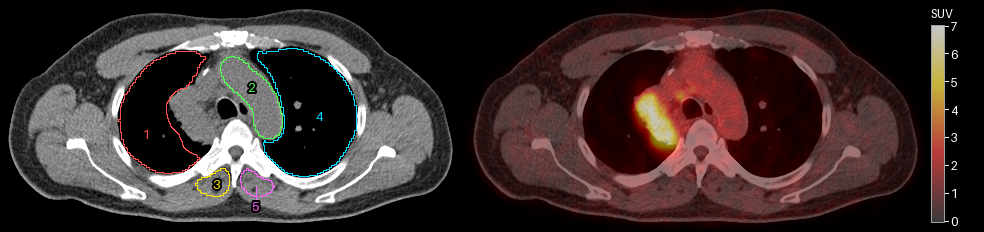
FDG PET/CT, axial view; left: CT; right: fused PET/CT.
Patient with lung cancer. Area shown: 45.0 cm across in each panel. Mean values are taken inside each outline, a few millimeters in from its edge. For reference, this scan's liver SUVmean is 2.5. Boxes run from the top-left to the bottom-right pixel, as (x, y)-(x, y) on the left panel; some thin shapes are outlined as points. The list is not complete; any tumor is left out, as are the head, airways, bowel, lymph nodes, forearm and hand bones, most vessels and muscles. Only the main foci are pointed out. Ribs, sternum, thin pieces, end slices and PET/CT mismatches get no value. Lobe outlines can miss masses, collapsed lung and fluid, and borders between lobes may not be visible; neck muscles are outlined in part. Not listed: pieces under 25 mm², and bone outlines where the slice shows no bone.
The slice passes through the chest.
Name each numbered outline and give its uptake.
1: right upper lobe, SUVmean 0.6, well below the liver
2: aorta, SUVmean 1.9, below the liver
3: right deep back muscles, SUVmean 0.8
4: left upper lobe, SUVmean 0.6, well below the liver
5: left deep back muscles, SUVmean 0.7
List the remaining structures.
Left scapula: outline (383, 146) (393, 149) (394, 155) (379, 157) (364, 175) (336, 192) (332, 201) (316, 199) (346, 185) (363, 173)
Right scapula: outline (79, 138) (84, 141) (90, 158) (100, 169) (118, 181) (140, 190) (145, 196) (123, 196) (122, 187) (97, 169) (83, 149) (67, 146) (68, 140)
Sternum: (215, 30)-(253, 47)
Vertebrae (parts of two levels): outline (235, 120) (248, 128) (251, 134) (248, 150) (263, 163) (269, 175) (261, 175) (251, 164) (241, 161) (244, 148) (239, 144) (226, 149) (229, 161) (224, 161) (208, 175) (201, 173) (206, 163) (223, 150) (221, 137) (224, 129) and (230, 165)-(240, 185); SUVmean 1.4
Right ribs: (170, 42)-(188, 50) and (112, 89)-(123, 116) and (113, 139)-(131, 165) and outline (216, 139) (218, 150) (199, 172) (177, 184) (164, 185) (153, 181) (152, 177) (155, 176) (185, 173) (211, 149)
Left ribs: (329, 57)-(351, 81) and (357, 106)-(365, 135) and outline (255, 140) (265, 156) (289, 176) (300, 179) (320, 176) (341, 163) (343, 169) (323, 184) (298, 187) (271, 172) (254, 153)
Focal uptake in the chest, right of the midline, next to the right upper lobe and a right rib, at (170, 93)-(213, 149): peak above SUV 7, the top of the scale. A focus of increased uptake lies in the chest, right of the midline, at (211, 92)-(219, 100); peak SUV 4.3 in this picture.